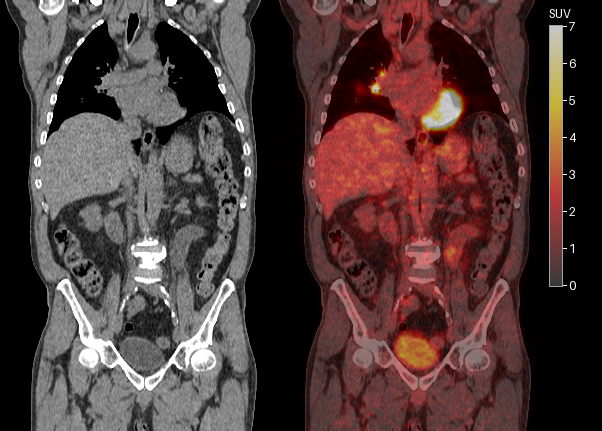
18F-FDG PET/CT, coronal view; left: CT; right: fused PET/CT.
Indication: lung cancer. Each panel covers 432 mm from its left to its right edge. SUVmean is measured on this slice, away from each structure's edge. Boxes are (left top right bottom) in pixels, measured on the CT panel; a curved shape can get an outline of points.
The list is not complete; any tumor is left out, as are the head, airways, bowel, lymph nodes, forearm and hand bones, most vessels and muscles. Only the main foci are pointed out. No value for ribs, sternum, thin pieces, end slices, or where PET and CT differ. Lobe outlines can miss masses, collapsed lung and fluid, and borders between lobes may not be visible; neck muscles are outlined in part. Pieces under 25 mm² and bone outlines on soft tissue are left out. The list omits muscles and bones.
The plane lies in the middle of the trunk.
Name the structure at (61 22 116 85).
Upper lobe of the right lung, mean SUV 0.5, well below the liver.
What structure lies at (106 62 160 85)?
Pulmonary artery, mean SUV 1.8, below the liver.
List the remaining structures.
Lower lobe of the right lung: outline 60,86 75,86 79,88 80,103 87,103 88,97 97,97 108,107 117,109 119,113 115,115 114,113 100,110 70,111 59,120 57,125 52,126 49,130 and (110 99 112 102); mean SUV 0.6, well below the liver
Left iliac or femoral vein: (143 283 160 297) and (172 326 178 340); mean SUV 1.4, below the liver
Pancreas: (187 174 201 183); mean SUV 1.7, below the liver
Right kidney: (79 202 102 231); mean SUV 1.8, below the liver
Left kidney: (195 195 206 207)
Heart muscle: (152 96 181 125); above the display maximum of SUV 7
Right adrenal: (119 189 122 192)
Upper lobe of the left lung: (155 22 217 93); mean SUV 0.5, well below the liver
Lower lobe of the left lung: (189 84 232 121) and (158 135 166 141); mean SUV 0.6, well below the liver
IVC: (122 112 140 168) and (122 171 132 194) and (127 214 131 231); mean SUV 1.5, below the liver
Right iliac or femoral vein: (126 274 134 291) and (115 313 122 333); mean SUV 1.3, below the liver
Left adrenal: (168 176 175 185)
Right iliac or femoral artery: (120 294 128 310)
Left iliac or femoral artery: outline 160,285 170,296 177,323 173,323 172,321 171,307 165,303 161,295
Left atrium: (117 82 162 115); mean SUV 2.0, below the liver
Stomach with its contents: (164 135 193 171); mean SUV 2.4, similar to the liver
Liver: (40 112 128 218) and (131 152 138 175); mean SUV 2.4
Middle lobe of the right lung: (74 82 79 87) and (89 82 93 85)
Portal or splenic vein: (183 174 190 179)
Left ventricle: (157 107 164 115)
Aorta: (145 148 161 222) and (132 41 154 59); mean SUV 1.9, below the liver
Focal uptake in the chest, right of the midline, at (96 82 106 95): peak above the display maximum of SUV 7. A focus of increased uptake lies in the chest, right of the midline, next to the pulmonary artery and the upper lobe of the right lung, at (105 69 109 76); SUV up to 5.0 here.
Further areas of uptake in the abdomen or pelvis: (126 339 133 349), (137 352 144 364), (125 352 134 357), (148 347 152 349) and (153 354 158 357); brightest of these: SUV up to 4.8 here.